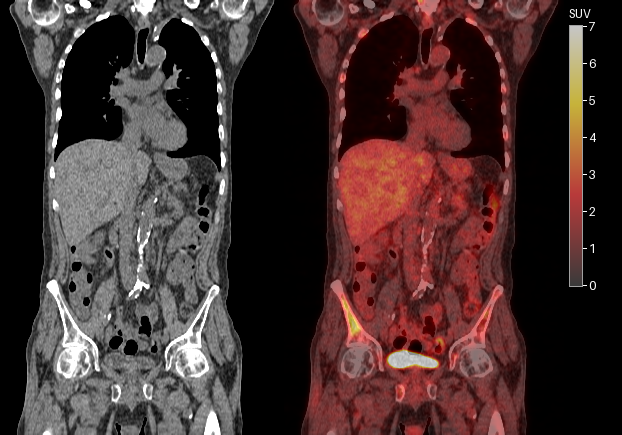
18F-FDG PET/CT, coronal view; CT on the left, PET fused with CT on the right.
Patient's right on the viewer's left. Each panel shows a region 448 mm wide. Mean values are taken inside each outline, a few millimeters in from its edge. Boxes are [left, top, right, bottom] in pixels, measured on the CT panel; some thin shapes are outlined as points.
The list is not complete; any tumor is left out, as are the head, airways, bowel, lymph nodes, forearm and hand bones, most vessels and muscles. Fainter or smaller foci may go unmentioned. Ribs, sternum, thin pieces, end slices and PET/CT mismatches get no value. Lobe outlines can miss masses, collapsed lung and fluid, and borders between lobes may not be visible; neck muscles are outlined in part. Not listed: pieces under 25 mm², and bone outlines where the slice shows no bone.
The plane lies in the middle of the trunk.
Anatomy and uptake:
- Left adrenal: [166, 195, 170, 207]
- Bladder: [104, 352, 154, 368]; peak above the display maximum of SUV 7
- Right kidney: [94, 232, 101, 241]
- Liver: [56, 139, 150, 245]; mean SUV 2.7
- Lower lobe of the left lung: [168, 122, 220, 168]; mean SUV 0.4
- Lower lobe of the right lung: [54, 103, 121, 158]; mean SUV 0.4
- Middle lobe of the right lung: [61, 88, 116, 110]; mean SUV 0.4
- Upper lobe of the left lung: [159, 21, 217, 134]; mean SUV 0.4
- Upper lobe of the right lung: [61, 17, 133, 93]; mean SUV 0.5
- Pancreas: [171, 195, 182, 216] and [176, 184, 182, 188]
- Stomach with its contents: [156, 157, 187, 181]; mean SUV 2.2
- Heart muscle: outline 170,118 177,118 187,127 187,141 178,149 162,149 152,143 153,139 162,144 172,144 178,140 178,127 169,123 168,120; mean SUV 0.9
- Left atrium: [129, 101, 166, 138]; mean SUV 1.6
- Right atrium: [125, 122, 141, 136]; mean SUV 1.6
- Left ventricle: [155, 122, 178, 143]; mean SUV 1.5
- Aorta: [137, 197, 154, 254] and [145, 47, 165, 66] and [137, 262, 145, 278]; mean SUV 1.8
- Left common iliac artery: [143, 277, 148, 288]
- Left iliac artery: [163, 326, 167, 333]
- Right common iliac artery: [126, 279, 142, 299]
- Right iliac artery: [102, 313, 109, 325]
- Left external iliac or femoral vein: [160, 334, 168, 342]
- Right iliac vein: [96, 328, 102, 340]
- Right common iliac vein: [125, 285, 130, 288]
- IVC: [118, 176, 138, 278] and [121, 129, 140, 155]; mean SUV 1.9
- Pulmonary artery: [113, 73, 162, 95]; mean SUV 1.6
- Left gluteus medius: [216, 302, 230, 350]; mean SUV 1.1
- Right gluteus medius: [35, 306, 48, 346]; mean SUV 1.1
- Left gluteus minimus: [204, 306, 219, 355]; mean SUV 1.1
- Right gluteus minimus: [47, 296, 60, 348]; mean SUV 1.1
- Left iliopsoas muscle: outline 163,287 172,296 175,314 180,322 186,321 205,298 203,305 181,335 170,336 168,331 162,310 162,302 160,301 160,292 and [193, 382, 205, 398]; mean SUV 1.2
- Right iliopsoas muscle: outline 108,279 114,281 109,306 100,325 95,328 93,335 84,335 71,318 66,304 80,321 88,321 96,292 102,283 and [57, 382, 70, 398]; mean SUV 1.2
- Left iliac bone and acetabulum: outline 212,285 216,285 217,293 210,300 208,310 205,313 205,320 200,330 199,348 197,350 188,348 182,351 177,357 170,360 170,366 166,370 164,359 166,347 176,337 186,333 204,305; mean SUV 1.9
- Left ischiopubic ramus: [143, 382, 151, 398]; mean SUV 1.2
- Right iliac bone and acetabulum: outline 51,279 55,279 62,303 67,309 70,318 81,333 93,341 97,349 98,370 96,370 94,362 89,357 88,359 83,351 65,350 62,344 63,332 65,331 62,317 56,298 47,286; mean SUV 1.6 away from the foci
- Right ischiopubic ramus: [112, 384, 120, 402]
- Left clavicle: [184, 0, 198, 8]; mean SUV 1.3
- Right clavicle: [80, 0, 89, 8]
- Left femur: [175, 347, 208, 378] and [204, 411, 219, 434]; mean SUV 0.8
- Right femur: [57, 347, 89, 378] and [42, 429, 52, 434]; mean SUV 0.7
- Left humerus: [222, 0, 247, 18]; mean SUV 0.7
- Right humerus: [28, 0, 59, 23]; mean SUV 0.6
- Left scapula: [211, 0, 217, 6]
- Right scapula: [65, 4, 73, 12]
- Vertebrae (parts of two levels): [133, 0, 154, 8] and [137, 7, 150, 12]; mean SUV 1.8
- Right ribs: [96, 13, 108, 21] and [74, 30, 83, 36] and [65, 45, 70, 51] and [59, 60, 64, 68] and [56, 75, 60, 81] and [56, 90, 59, 98] and [56, 109, 61, 121] and [52, 133, 56, 147] and [49, 167, 53, 177] and [52, 201, 57, 207]
- Left ribs: [181, 19, 191, 25] and [201, 37, 208, 44] and [211, 52, 216, 61] and [216, 69, 220, 78] and [217, 84, 220, 93] and [217, 103, 220, 113] and [218, 126, 222, 140] and [221, 152, 224, 166] and [220, 180, 223, 192]
Focal uptake in the right iliac bone, at [64, 313, 75, 333]: SUV up to 5.8 here. Focal uptake in the right iliac bone, at [60, 302, 63, 310]: SUV up to 4.7 here.
There is increased uptake outside the named organs at [154, 339, 156, 342] (SUV up to 4.3 here).